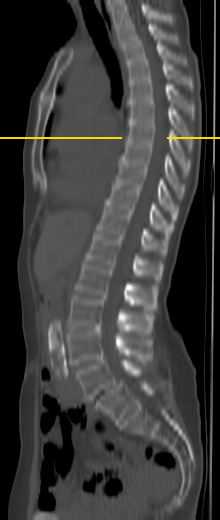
Sagittal CT along the spine; the yellow line, broken over the vertebra, marks the level of the next picture.
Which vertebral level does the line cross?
The slice is at T7.
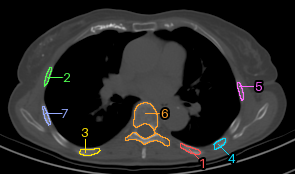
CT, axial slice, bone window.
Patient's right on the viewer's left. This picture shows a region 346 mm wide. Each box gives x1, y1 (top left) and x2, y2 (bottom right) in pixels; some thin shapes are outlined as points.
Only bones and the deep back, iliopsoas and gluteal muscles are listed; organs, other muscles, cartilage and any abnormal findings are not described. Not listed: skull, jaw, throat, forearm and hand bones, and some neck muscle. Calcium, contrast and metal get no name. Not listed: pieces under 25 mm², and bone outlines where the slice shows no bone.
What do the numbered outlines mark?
1: left 7th rib
2: right 4th rib
3: right 7th rib
4: left 6th rib
5: left 4th rib
6: T7 vertebra
7: right 5th rib
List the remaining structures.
Part of T6: x1=142 y1=147 x2=145 y2=157
Left 3rd rib: x1=202 y1=31 x2=222 y2=52
Left 5th rib: x1=229 y1=118 x2=239 y2=133
Right 3rd rib: x1=77 y1=31 x2=90 y2=39
Right 6th rib: x1=53 y1=133 x2=67 y2=146
Sternum: x1=132 y1=22 x2=156 y2=31
Left scapula: x1=233 y1=104 x2=267 y2=137
Right scapula: x1=21 y1=109 x2=43 y2=130
Left deep back muscles: x1=148 y1=144 x2=176 y2=157
Right deep back muscles: x1=112 y1=142 x2=140 y2=156